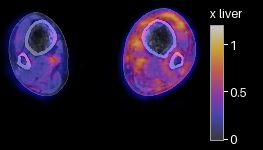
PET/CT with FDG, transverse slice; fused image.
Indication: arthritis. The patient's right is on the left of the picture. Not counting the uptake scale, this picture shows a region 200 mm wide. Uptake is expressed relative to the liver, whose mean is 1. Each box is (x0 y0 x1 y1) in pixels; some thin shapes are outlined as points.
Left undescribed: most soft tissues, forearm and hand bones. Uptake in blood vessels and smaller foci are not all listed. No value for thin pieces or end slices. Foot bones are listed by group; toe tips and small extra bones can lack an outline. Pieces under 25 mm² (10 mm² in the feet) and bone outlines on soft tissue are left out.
Lower legs.
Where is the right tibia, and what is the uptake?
At (25 18 57 54); mean uptake 0.1 times the liver's.
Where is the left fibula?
At (170 52 184 68).
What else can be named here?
Right fibula: (18 52 30 68)
Left tibia: (140 18 176 57); mean uptake 0.1 times the liver's
There is a focus of increased uptake in the left lower leg, next to the left tibia (peak uptake 0.9 times the liver's mean), at (164 14 183 27). A focus of increased uptake lies in the left lower leg, next to the left tibia, at (132 39 138 44); peak uptake 0.9 times the liver's mean. Blood vessels and other physiologic uptake can look like this, as can disease.